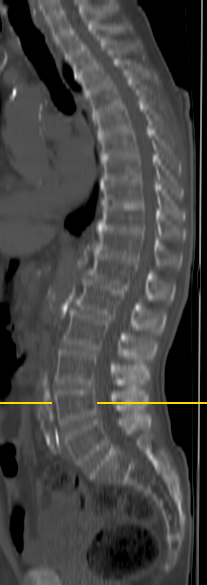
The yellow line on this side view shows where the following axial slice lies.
The line runs through the body of L4.
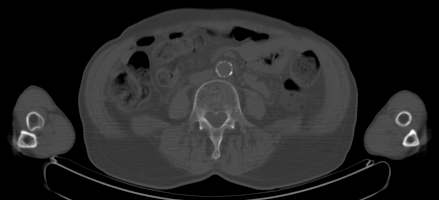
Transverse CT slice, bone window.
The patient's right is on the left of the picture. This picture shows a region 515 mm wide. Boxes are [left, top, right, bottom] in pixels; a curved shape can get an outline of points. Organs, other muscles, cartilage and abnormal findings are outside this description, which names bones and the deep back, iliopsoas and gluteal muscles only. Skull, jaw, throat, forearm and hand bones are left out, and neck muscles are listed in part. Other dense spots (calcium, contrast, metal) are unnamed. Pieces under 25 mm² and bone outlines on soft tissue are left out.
The L4 vertebra is at [189, 80, 251, 158]. Left deep back muscles at [223, 132, 273, 173]. Right deep back muscles: [161, 130, 210, 171]. Left psoas: [246, 91, 263, 117]. The right psoas is at [169, 89, 188, 117].